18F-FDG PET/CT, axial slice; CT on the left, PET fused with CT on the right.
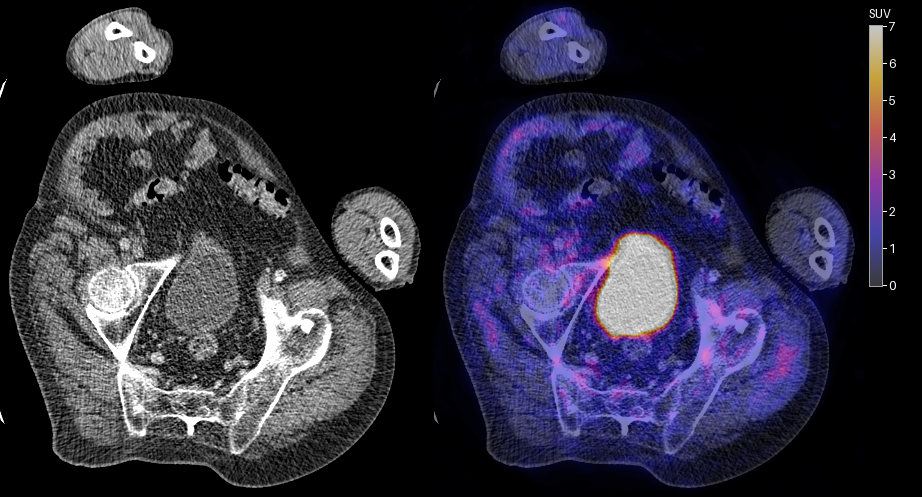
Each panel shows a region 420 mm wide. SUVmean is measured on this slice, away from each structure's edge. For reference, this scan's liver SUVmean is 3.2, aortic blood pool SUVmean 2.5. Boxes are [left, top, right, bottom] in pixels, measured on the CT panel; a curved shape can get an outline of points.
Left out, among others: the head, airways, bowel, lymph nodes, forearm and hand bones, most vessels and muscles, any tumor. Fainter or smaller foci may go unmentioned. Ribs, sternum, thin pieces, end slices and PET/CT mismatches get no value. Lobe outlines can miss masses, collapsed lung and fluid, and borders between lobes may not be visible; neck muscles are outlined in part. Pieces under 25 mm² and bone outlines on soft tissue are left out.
The slice passes through the pelvis.
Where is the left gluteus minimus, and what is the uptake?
Outline 343,317 352,318 360,326 360,341 355,350 338,367 308,379 299,377 299,372 318,362 332,347 339,318; SUVmean 1.4.
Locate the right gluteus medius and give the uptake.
Outline 38,269 49,274 55,310 75,336 108,368 108,381 103,387 93,388 59,368 53,359 33,296 32,275; SUVmean 1.3.
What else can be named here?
Right deep back muscles: [153, 418, 181, 439]; SUVmean 0.8
Urinary bladder: [168, 242, 238, 331]; peak above SUV 7, the top of the scale
Left iliopsoas: [278, 280, 335, 310]; SUVmean 1.3
Left deep back muscles: [198, 426, 221, 448]; SUVmean 0.9
Right gluteus maximus: [61, 377, 121, 444]; SUVmean 0.7
Right hip bone: outline 175,254 180,254 180,259 149,300 126,354 126,359 143,377 138,402 145,434 132,434 119,396 119,360 96,330 87,308 92,298 114,303 126,296 127,283 122,269 127,265 165,260; SUVmean 1.6
Left gluteus medius: outline 361,328 368,331 371,345 371,368 362,390 342,410 292,433 272,436 267,430 270,418 287,398 310,380 346,362 361,341; SUVmean 1.3
Left gluteus maximus: [269, 438, 298, 448]
Left iliac or femoral vein: [256, 272, 271, 293]
Sacrum: [139, 377, 246, 434]; SUVmean 1.4
Right gluteus minimus: outline 62,283 68,286 69,293 91,321 97,332 97,341 82,331 59,302; SUVmean 0.9
Right iliopsoas: [87, 238, 115, 259]; SUVmean 1.4
Right iliac or femoral vein: [132, 243, 143, 257]
Right femur: [86, 294, 135, 311]
Left hip bone: [229, 292, 331, 453]; SUVmean 1.5
Left iliac or femoral artery: [273, 269, 285, 280]
Right iliac or femoral artery: [119, 238, 129, 248]